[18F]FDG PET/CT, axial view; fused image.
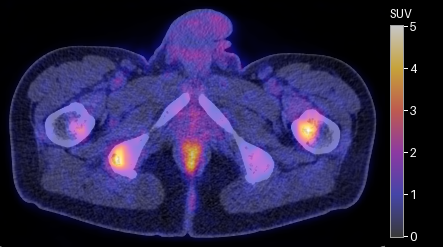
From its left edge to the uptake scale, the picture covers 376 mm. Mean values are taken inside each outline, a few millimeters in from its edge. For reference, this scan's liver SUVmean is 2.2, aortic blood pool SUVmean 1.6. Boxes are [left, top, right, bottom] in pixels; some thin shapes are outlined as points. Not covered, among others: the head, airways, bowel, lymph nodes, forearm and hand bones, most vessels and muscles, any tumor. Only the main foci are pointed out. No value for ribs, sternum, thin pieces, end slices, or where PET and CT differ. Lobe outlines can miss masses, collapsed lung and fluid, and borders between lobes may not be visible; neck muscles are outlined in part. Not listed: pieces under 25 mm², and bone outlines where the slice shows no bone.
Pelvic level.
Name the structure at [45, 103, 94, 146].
Right femur, SUVmean 1.1.
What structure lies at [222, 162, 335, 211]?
Left gluteus maximus, SUVmean 0.7.
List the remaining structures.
Left ischium and pubic bone: outline 200,92 223,114 239,137 270,155 273,167 267,178 253,184 247,181 242,155 200,105; SUVmean 1.6
Right pubic bone: outline 184,92 189,95 186,104 163,125 153,128 165,108; SUVmean 1.4
Left iliopsoas: [284, 94, 306, 113]; SUVmean 1.3
Left femur: [291, 109, 339, 153]; SUVmean 1.1 away from the focus
Right ischium: [108, 132, 149, 178]; SUVmean 2.8
Right gluteus maximus: [42, 149, 163, 208]; SUVmean 0.6
Right iliopsoas: [85, 92, 102, 108]
Focal uptake in the left femur, at [303, 126, 312, 135]: peak SUV 4.9 in this picture.
Further areas of uptake in the abdomen or pelvis: [190, 150, 194, 167]; peak SUV 4.5 in this picture.